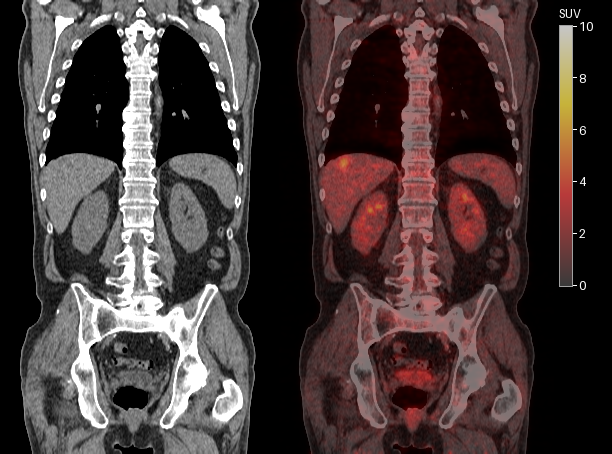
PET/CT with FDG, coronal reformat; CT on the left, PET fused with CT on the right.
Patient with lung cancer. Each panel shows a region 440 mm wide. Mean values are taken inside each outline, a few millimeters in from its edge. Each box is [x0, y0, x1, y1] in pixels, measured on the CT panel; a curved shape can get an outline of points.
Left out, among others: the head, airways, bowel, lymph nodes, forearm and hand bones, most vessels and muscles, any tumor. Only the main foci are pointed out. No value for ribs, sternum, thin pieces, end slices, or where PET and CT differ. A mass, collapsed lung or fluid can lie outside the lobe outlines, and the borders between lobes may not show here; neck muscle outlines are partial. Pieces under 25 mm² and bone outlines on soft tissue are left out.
The plane lies in the back part of the trunk.
Left kidney [169, 184, 207, 250]: SUVmean 2.5. Right kidney [71, 189, 108, 252]: SUVmean 2.6. Liver [44, 154, 113, 234]: SUVmean 2.1. Left lower lobe [156, 47, 235, 164]: SUVmean 0.5. Right lower lobe [46, 43, 127, 168]: SUVmean 0.5. The left upper lobe is at [160, 26, 213, 80], SUVmean 0.5. The right upper lobe is at [79, 26, 121, 55], SUVmean 0.5. The spleen is at [169, 154, 235, 207], SUVmean 1.9. The aorta is at [155, 92, 163, 117]. Left deep back muscles [144, 0, 163, 22]: SUVmean 0.9. Right deep back muscles, [116, 0, 135, 23], SUVmean 0.8. Right gluteus maximus, [27, 334, 54, 449], SUVmean 0.6. Left gluteus medius, [205, 295, 243, 376], SUVmean 0.9. The right gluteus medius is at [40, 289, 75, 370], SUVmean 0.8. Left gluteus minimus, outline 201,330 207,352 218,368 218,376 213,376 203,361 198,346, SUVmean 1.0. Left psoas [156, 216, 173, 282]: SUVmean 1.0. Left iliacus at [184, 300, 194, 314]. Right psoas [103, 216, 119, 262]: SUVmean 1.0. The left ilium, acetabulum and ischium are at outline 208,283 215,285 217,292 210,300 196,328 196,354 207,374 203,384 188,396 187,404 182,414 178,415 171,427 166,429 161,427 160,418 169,408 172,399 175,371 180,357 179,345 174,340 180,313 182,310 186,319 191,319 194,316 197,310 197,302, SUVmean 0.8. The right hip bone is at [71, 283, 107, 427], SUVmean 0.8. The sacrum is at [93, 300, 179, 339], SUVmean 1.3. Left clavicle at [192, 0, 201, 5]. The left femur is at [212, 379, 242, 423], SUVmean 0.4. The left scapula is at outline 198,4 203,9 216,6 221,15 224,42 231,62 237,101 235,110 233,108 232,73 224,43 212,25 199,20 196,12, SUVmean 1.0. The right scapula is at outline 57,13 70,15 73,20 72,23 64,26 56,39 48,80 44,88 44,110 40,112 38,107 56,38 55,19 and [37, 0, 50, 5], SUVmean 0.8. The vertebrae (parts of 18 levels) are at [137, 0, 142, 1] and [136, 8, 144, 16] and [114, 13, 122, 22] and [156, 13, 164, 22] and [128, 21, 152, 31] and [125, 30, 135, 42] and [143, 30, 154, 38] and [128, 43, 151, 61] and [127, 62, 152, 76] and [130, 79, 150, 93] and [126, 96, 150, 110] and [125, 113, 151, 127] and [123, 129, 152, 143] and [122, 144, 154, 162] and [122, 161, 154, 179] and [119, 184, 157, 202] and [120, 206, 154, 226] and [122, 229, 133, 241] and [141, 229, 152, 241] and [112, 246, 133, 269] and [143, 248, 159, 264] and [145, 266, 161, 286] and [106, 268, 133, 288] and [106, 287, 162, 314] and [148, 287, 151, 290], SUVmean 1.7. Right ribs at [91, 15, 107, 25] and [117, 28, 122, 35] and [71, 39, 80, 50] and [122, 41, 128, 53] and [123, 56, 128, 67] and [62, 60, 71, 68] and [56, 77, 63, 87] and [51, 94, 59, 102] and [48, 111, 54, 121] and [43, 128, 48, 140] and [39, 154, 45, 166] and [41, 188, 45, 200] and [46, 221, 51, 232]. The left ribs are at [170, 17, 187, 27] and [156, 28, 162, 37] and [199, 43, 209, 52] and [152, 43, 157, 53] and [152, 58, 155, 65] and [210, 62, 217, 72] and [216, 83, 223, 91] and [222, 101, 228, 112] and [227, 120, 235, 130] and [233, 139, 239, 149] and [236, 163, 241, 173] and [235, 195, 239, 205] and [227, 229, 232, 237].
Increased uptake in or close to the left kidney lies at [182, 193, 187, 202] and [185, 227, 187, 230]; brightest of these: peak SUV 4.9 in this picture. On PET there is increased uptake at [88, 206, 93, 213] and [96, 204, 102, 207], in or next to the right kidney (highest among them: peak SUV 5.4 in this picture).
A focus of increased uptake lies in the chest, right of the midline, next to the right lower lobe, at [59, 158, 68, 168]; peak SUV 5.3 in this picture.